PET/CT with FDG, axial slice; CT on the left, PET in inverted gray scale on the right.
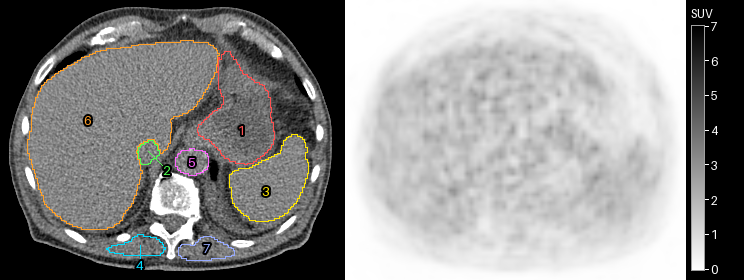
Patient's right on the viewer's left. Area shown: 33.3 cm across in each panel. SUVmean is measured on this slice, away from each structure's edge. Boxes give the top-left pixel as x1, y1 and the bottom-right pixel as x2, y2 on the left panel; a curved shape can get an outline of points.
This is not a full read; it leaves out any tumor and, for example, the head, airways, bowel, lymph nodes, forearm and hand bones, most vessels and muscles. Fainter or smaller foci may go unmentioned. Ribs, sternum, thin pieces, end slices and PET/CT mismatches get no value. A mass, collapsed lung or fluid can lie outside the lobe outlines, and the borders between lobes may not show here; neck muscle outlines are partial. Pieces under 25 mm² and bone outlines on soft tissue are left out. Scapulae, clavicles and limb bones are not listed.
The slice passes through the abdomen.
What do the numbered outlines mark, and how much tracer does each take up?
1: stomach, SUVmean 1.4
2: inferior vena cava, SUVmean 1.7
3: spleen, SUVmean 1.8
4: right deep back muscles, SUVmean 0.8
5: aorta, SUVmean 1.8
6: liver, SUVmean 1.7
7: left deep back muscles, SUVmean 0.8
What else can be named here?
Right adrenal gland: x1=138 y1=173 x2=143 y2=187
Right middle lobe: x1=58 y1=53 x2=79 y2=67
Vertebrae (parts of two levels): outline 166,173 190,179 196,188 199,218 191,225 193,243 188,233 181,229 189,218 183,213 189,207 186,194 171,176 160,175 and x1=151 y1=188 x2=168 y2=213 and x1=151 y1=222 x2=162 y2=229 and outline 158,228 163,228 169,234 180,230 187,234 187,238 181,238 174,245 173,258 168,256 168,242 162,236 151,232
Right ribs: x1=35 y1=57 x2=53 y2=83 and x1=23 y1=116 x2=26 y2=133 and x1=26 y1=167 x2=34 y2=187 and x1=64 y1=230 x2=83 y2=241 and x1=117 y1=234 x2=129 y2=240
Left ribs: x1=303 y1=79 x2=314 y2=98 and x1=317 y1=125 x2=322 y2=138 and x1=312 y1=165 x2=319 y2=179 and x1=278 y1=216 x2=296 y2=232 and x1=232 y1=241 x2=253 y2=246